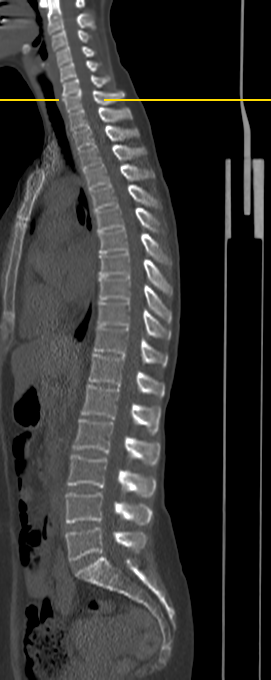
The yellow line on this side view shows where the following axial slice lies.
The line crosses the C7 vertebral body.
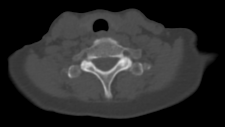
CT, axial slice, bone window.
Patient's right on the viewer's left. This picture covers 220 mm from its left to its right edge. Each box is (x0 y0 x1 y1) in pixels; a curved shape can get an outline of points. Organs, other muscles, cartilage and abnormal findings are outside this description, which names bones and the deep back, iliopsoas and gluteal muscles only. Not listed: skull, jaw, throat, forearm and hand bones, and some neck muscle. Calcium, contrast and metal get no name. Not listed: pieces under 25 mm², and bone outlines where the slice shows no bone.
C7 vertebra: outline 102,38 140,50 140,57 132,58 128,69 115,74 109,84 109,98 95,74 81,69 87,53 73,60 75,54. Part of T1: (130 62 141 75) and (69 65 80 77). Left deep back muscles (part) at (115 74 140 95). Right deep back muscles (part) at (73 76 100 97).